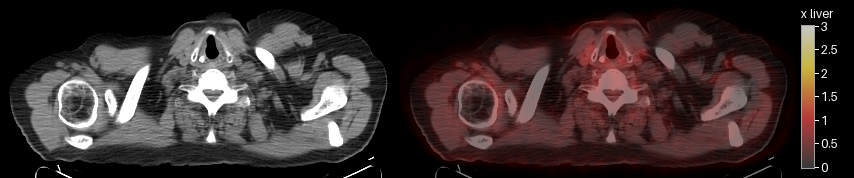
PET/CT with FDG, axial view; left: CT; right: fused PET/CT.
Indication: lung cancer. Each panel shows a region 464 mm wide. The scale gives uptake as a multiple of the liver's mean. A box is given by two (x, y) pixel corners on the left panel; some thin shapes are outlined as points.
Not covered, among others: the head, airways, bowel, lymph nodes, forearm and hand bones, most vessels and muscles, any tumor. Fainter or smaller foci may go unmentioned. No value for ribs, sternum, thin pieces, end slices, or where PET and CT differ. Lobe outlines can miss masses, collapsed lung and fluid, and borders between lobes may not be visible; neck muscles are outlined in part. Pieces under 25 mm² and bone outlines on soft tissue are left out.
Lower neck.
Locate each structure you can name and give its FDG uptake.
Structures:
- Left paraspinal muscles (part): (218, 107)-(243, 138); about 0.4 x liver
- Right paraspinal muscles (part): (177, 104)-(203, 134); about 0.4 x liver
- Left clavicle: (257, 49)-(274, 68)
- Right clavicle: outline (143, 69) (146, 73) (130, 117) (121, 124) (115, 123) (110, 119) (124, 103) (134, 79); about 0.2 x liver
- Left humerus: (327, 82)-(346, 96)
- Right humerus: (58, 80)-(98, 128); about 0.2 x liver
- Left scapula: (302, 88)-(346, 120) and (327, 120)-(342, 145); about 0.3 x liver
- Right scapula: (67, 134)-(91, 147) and (106, 91)-(117, 118); about 0.2 x liver
- Vertebrae (parts of three levels): (202, 69)-(224, 84) and outline (200, 79) (212, 85) (224, 79) (229, 87) (246, 86) (236, 92) (234, 101) (221, 104) (210, 115) (201, 102) (189, 99) (189, 93) (179, 88) (181, 85) (198, 86) and (237, 97)-(248, 106) and (207, 131)-(215, 142)